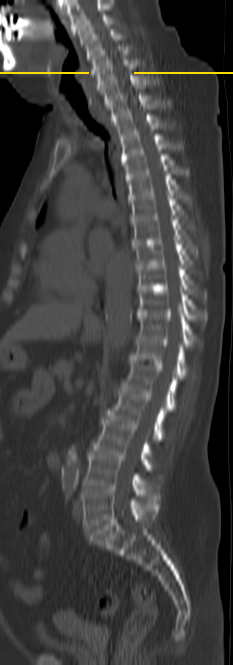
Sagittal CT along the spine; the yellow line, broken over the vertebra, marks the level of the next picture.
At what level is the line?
The line runs through the body of C6.
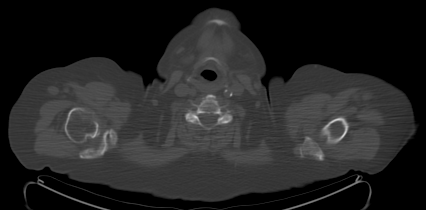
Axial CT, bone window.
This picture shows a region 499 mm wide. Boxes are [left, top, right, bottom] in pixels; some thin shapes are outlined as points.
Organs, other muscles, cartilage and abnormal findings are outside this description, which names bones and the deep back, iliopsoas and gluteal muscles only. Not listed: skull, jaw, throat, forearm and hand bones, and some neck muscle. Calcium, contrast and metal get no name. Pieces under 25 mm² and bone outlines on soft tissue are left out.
[{"structure": "C6 vertebra", "location": "[185, 99, 231, 125]"}, {"structure": "right clavicle", "location": "[104, 130, 116, 145]"}, {"structure": "left humerus", "location": "[322, 117, 348, 143]"}, {"structure": "right humerus", "location": "[64, 107, 99, 142]"}, {"structure": "left scapula", "location": "[301, 138, 323, 159]"}, {"structure": "right scapula", "location": "[80, 132, 107, 157]"}, {"structure": "left deep back muscles (part)", "location": "[212, 127, 229, 147]"}, {"structure": "right deep back muscles (part)", "location": "[178, 126, 199, 144]"}]